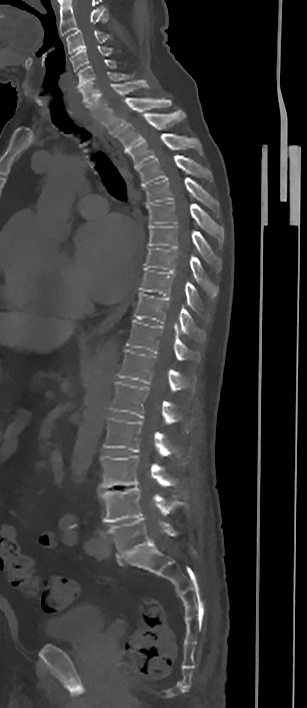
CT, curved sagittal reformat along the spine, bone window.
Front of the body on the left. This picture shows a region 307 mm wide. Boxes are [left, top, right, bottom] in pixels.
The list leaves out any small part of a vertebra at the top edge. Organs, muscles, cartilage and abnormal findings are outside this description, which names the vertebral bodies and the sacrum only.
Vertebral levels from the top down:
C2: [60, 0, 77, 35] (cut by the top edge)
C3: [67, 32, 83, 50]
C4: [71, 50, 87, 68]
C5: [78, 68, 93, 83]
C6: [81, 82, 97, 99]
C7: [89, 96, 106, 116]
T1: [101, 110, 122, 130]
T2: [118, 126, 138, 147]
T3: [130, 142, 150, 164]
T4: [139, 161, 161, 181]
T5: [146, 181, 170, 201]
T6: [150, 202, 175, 223]
T7: [150, 226, 176, 247]
T8: [147, 248, 178, 270]
T9: [141, 270, 172, 295]
T10: [135, 295, 168, 321]
T11: [129, 322, 161, 351]
T12: [120, 352, 153, 383]
L1: [110, 382, 146, 414]
L2: [105, 419, 140, 451]
L3: [102, 456, 137, 487]
L4: [104, 489, 140, 521]
L5: [110, 520, 146, 552]
Sacrum and coccyx: [117, 540, 203, 697]